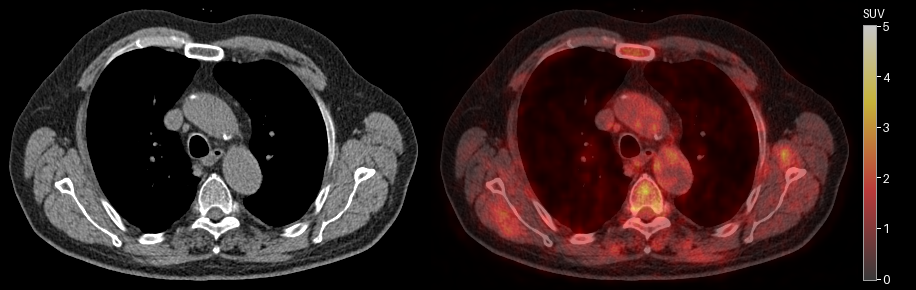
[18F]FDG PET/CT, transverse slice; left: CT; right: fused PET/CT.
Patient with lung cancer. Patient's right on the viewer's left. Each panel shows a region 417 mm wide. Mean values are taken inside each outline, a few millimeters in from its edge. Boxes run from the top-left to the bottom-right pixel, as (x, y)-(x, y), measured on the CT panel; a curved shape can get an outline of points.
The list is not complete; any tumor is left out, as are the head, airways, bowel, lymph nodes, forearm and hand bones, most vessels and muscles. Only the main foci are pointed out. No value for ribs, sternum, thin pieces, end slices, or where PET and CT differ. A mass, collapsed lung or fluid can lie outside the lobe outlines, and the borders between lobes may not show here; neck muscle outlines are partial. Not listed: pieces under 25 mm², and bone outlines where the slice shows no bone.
The slice passes through the chest.
On this slice:
Left upper lobe: (215, 61)-(326, 225); SUVmean about 0.5
Right upper lobe: (87, 47)-(198, 231); SUVmean about 0.5
Aorta: (184, 94)-(237, 137) and (223, 147)-(262, 194); SUVmean about 1.5
Left deep back muscles: (221, 231)-(258, 253); SUVmean about 1.1
Right deep back muscles: (175, 231)-(211, 253); SUVmean about 1.1
Left scapula: outline (361, 167) (373, 169) (374, 173) (358, 184) (349, 205) (324, 227) (321, 239) (316, 241) (322, 224) (335, 217) (346, 206) (354, 189) (355, 172)
Right scapula: outline (64, 178) (70, 180) (74, 195) (88, 216) (98, 226) (116, 236) (120, 242) (118, 245) (87, 218) (71, 195) (60, 191) (55, 186) (56, 182)
Sternum: (184, 41)-(222, 59)
Vertebrae (parts of two levels): (190, 174)-(238, 237) and (213, 246)-(218, 253); SUVmean about 2.3
Right ribs: (106, 42)-(135, 65) and (102, 201)-(125, 230) and (139, 234)-(163, 243)
Left ribs: outline (318, 100) (325, 109) (334, 132) (332, 160) (329, 166) (329, 141) (327, 140) (326, 123) (318, 105) and (315, 186)-(328, 213) and (283, 224)-(306, 236)